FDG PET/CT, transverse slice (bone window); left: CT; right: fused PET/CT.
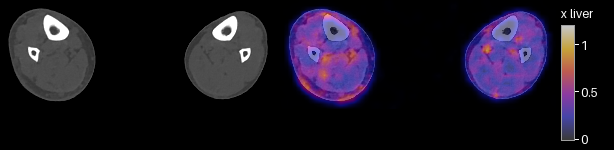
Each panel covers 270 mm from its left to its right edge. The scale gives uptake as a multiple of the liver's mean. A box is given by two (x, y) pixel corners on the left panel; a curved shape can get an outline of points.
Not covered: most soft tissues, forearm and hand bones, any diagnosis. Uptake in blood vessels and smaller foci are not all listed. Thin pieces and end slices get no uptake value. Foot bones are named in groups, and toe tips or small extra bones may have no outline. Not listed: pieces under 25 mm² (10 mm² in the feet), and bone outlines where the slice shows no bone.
The slice passes through the lower legs.
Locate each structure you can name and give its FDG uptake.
Left fibula: (239, 47)-(251, 61). Right fibula at (27, 46)-(39, 61). Left tibia, (213, 15)-(238, 41), mean uptake 0.1 times the liver's. Right tibia (43, 15)-(68, 41): mean uptake 0.1 times the liver's.